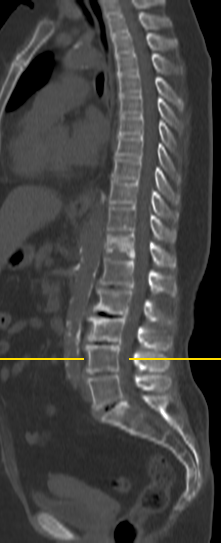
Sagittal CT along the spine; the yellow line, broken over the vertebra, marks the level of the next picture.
The line runs through the body of L4.
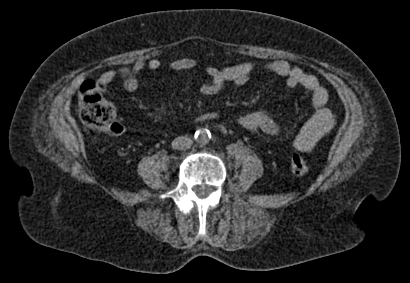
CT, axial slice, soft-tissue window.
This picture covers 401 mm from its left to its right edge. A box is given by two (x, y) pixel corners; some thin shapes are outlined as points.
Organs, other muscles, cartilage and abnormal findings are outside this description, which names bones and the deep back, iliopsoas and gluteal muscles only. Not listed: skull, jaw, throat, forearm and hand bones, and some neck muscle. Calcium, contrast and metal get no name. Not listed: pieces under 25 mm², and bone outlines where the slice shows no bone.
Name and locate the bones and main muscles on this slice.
| Structure | Location |
|---|---|
| part of L3 | (183, 202)-(191, 211) |
| L4 | outline (199, 153) (216, 156) (225, 167) (221, 185) (196, 183) (190, 186) (190, 191) (199, 199) (221, 192) (218, 203) (211, 203) (205, 210) (204, 234) (199, 234) (199, 210) (195, 200) (189, 198) (180, 209) (172, 197) (160, 197) (179, 185) (183, 161) |
| left paraspinal muscles | (210, 204)-(269, 247) |
| right paraspinal muscles | (138, 202)-(197, 246) |
| left psoas muscle | (228, 144)-(261, 190) |
| right psoas muscle | (141, 151)-(169, 187) |